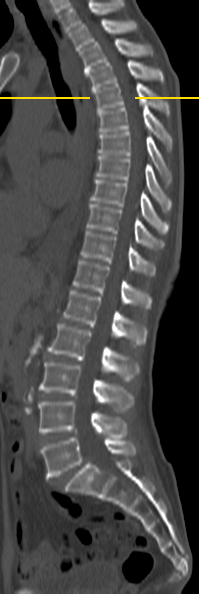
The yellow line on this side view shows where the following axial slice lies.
The slice is at T5.
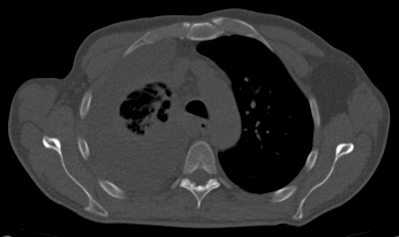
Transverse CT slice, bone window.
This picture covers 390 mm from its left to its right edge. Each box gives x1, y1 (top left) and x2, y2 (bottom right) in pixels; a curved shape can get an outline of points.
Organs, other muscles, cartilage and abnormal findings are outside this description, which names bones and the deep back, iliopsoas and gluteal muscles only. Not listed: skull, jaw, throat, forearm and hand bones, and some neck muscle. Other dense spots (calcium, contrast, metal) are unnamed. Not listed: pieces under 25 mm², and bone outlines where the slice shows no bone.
Labeled structures:
T5 vertebra: x1=184 y1=141 x2=216 y2=172 and outline 183,180 188,180 195,186 205,186 210,181 217,181 219,186 210,189 200,200 198,206 197,197 189,189 180,185
Left 2nd rib: x1=245 y1=24 x2=272 y2=51
Left 3rd rib: x1=310 y1=98 x2=319 y2=126
Left 4th rib: x1=306 y1=150 x2=317 y2=171
Left 5th rib: x1=270 y1=186 x2=294 y2=202
Right 2nd rib: x1=124 y1=32 x2=151 y2=55
Right 3rd rib: x1=80 y1=93 x2=91 y2=117
Right 4th rib: x1=78 y1=138 x2=88 y2=159
Right 5th rib: x1=100 y1=180 x2=125 y2=198
Sternum: x1=183 y1=21 x2=219 y2=40
Left scapula: outline 340,143 351,143 353,149 336,161 328,178 305,199 300,218 295,218 294,215 302,199 330,171 336,147
Right scapula: outline 44,136 59,140 66,169 105,209 105,215 86,208 86,194 67,174 59,155 44,146
Left deep back muscles: x1=204 y1=190 x2=236 y2=214
Right deep back muscles: x1=161 y1=190 x2=194 y2=211